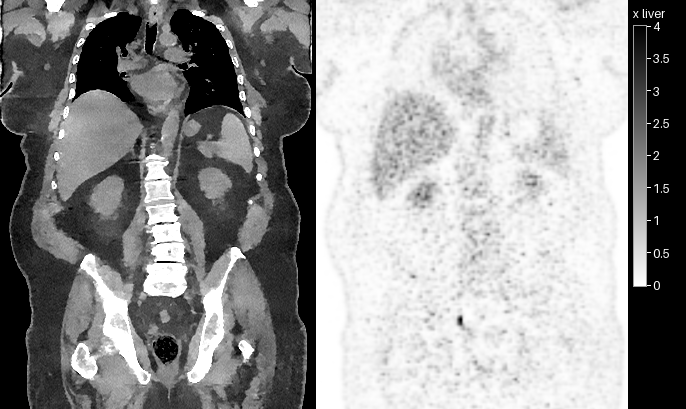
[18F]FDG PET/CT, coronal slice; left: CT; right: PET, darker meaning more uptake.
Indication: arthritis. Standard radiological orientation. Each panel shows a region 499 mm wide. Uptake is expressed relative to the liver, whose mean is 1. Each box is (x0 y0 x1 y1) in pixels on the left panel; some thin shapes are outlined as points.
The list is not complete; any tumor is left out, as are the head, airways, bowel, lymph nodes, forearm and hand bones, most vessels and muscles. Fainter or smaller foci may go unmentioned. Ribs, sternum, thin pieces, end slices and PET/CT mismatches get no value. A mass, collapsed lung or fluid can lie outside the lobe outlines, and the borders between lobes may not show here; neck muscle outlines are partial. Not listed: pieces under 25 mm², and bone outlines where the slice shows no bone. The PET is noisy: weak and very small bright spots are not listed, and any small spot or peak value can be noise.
The plane lies in the back part of the trunk.
Outlined structures:
Right adrenal gland: (127 144 134 155)
Left kidney: (198 166 230 198); mean uptake 0.9 times the liver's
Right kidney: (90 174 122 214); mean uptake 1.2 times the liver's
Liver: (56 89 141 199); mean uptake on this slice 1.1 times the whole liver's mean
Left lower lobe: (185 70 243 113); mean uptake 0.2 times the liver's
Right lower lobe: (75 75 131 99); mean uptake 0.2 times the liver's
Right middle lobe: (77 65 120 79)
Left upper lobe: (170 9 233 80); mean uptake 0.2 times the liver's
Right upper lobe: (77 11 140 70); mean uptake 0.2 times the liver's
Spleen: (198 113 251 172); mean uptake 0.8 times the liver's
Stomach: (184 119 199 135); mean uptake 0.5 times the liver's
Left atrium: (134 68 174 99); mean uptake 0.9 times the liver's
Aorta: (161 109 179 153) and (159 31 176 45); mean uptake 0.8 times the liver's
Portal and splenic vein: (207 134 211 138)
Pulmonary artery: (166 49 187 62) and (118 59 139 70); mean uptake 0.9 times the liver's
Left gluteus maximus: (244 329 273 408); mean uptake 0.2 times the liver's
Right gluteus maximus: (83 404 85 408)
Left gluteus medius: (230 259 264 338); mean uptake 0.3 times the liver's
Right gluteus medius: (65 271 91 348); mean uptake 0.3 times the liver's
Left gluteus minimus: (225 304 232 332)
Right gluteus minimus: (83 286 104 343); mean uptake 0.2 times the liver's
Left iliopsoas: outline 175,191 189,206 201,225 201,232 203,233 203,262 201,263 203,277 206,277 216,261 223,260 225,263 215,284 207,292 202,290 200,279 197,277 197,264 191,258 190,241 183,232 181,215 176,208; mean uptake 0.3 times the liver's
Right psoas: (124 205 145 268); mean uptake 0.2 times the liver's
Right iliopsoas: (98 263 129 297); mean uptake 0.2 times the liver's
Left ilium, acetabulum and ischium: outline 232,246 235,246 243,257 235,260 226,275 221,289 221,327 223,328 223,334 212,350 209,369 196,382 191,382 187,373 196,363 206,319 206,309 203,301 205,295 219,284 229,264; mean uptake 0.4 times the liver's
Right ilium, acetabulum and ischium: outline 88,253 92,254 97,272 101,275 107,288 118,298 125,301 125,315 131,335 134,357 140,367 148,373 146,383 140,383 131,366 119,353 117,339 103,330 105,320 104,298 93,276 80,267 81,261; mean uptake 0.4 times the liver's
Sacrum: (147 286 183 297); mean uptake 0.6 times the liver's
Left femur: (239 339 251 358); mean uptake 0.2 times the liver's
Right femur: (72 343 96 378) and (105 331 122 352); mean uptake 0.2 times the liver's
Left scapula: (244 0 257 7)
Right scapula: (46 0 64 12); mean uptake 0.2 times the liver's
Vertebrae (parts of 8 levels): (152 0 155 2) and (146 154 162 158) and (145 161 167 178) and (144 180 173 200) and (146 204 177 222) and (152 223 181 243) and (152 243 183 260) and (147 263 186 283); mean uptake 0.6 times the liver's
Right ribs: (104 13 115 17) and (85 24 93 28) and (77 39 83 47) and (72 56 78 63) and (69 74 74 82) and (69 89 73 98) and (63 106 67 118) and (59 130 62 138) and (54 153 58 159) and (51 181 55 188)
Left ribs: (192 11 203 17) and (216 25 223 30) and (226 40 231 48) and (232 56 237 67) and (237 75 242 84) and (239 91 243 100) and (244 108 249 117) and (249 125 254 134) and (254 148 259 155) and (256 174 260 179) and (247 199 251 203)
Increased uptake in or close to the right kidney lies at (100 193 103 195) and (107 194 112 199); brightest of these: peak uptake 3.0 times the liver's mean.